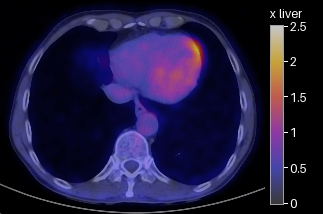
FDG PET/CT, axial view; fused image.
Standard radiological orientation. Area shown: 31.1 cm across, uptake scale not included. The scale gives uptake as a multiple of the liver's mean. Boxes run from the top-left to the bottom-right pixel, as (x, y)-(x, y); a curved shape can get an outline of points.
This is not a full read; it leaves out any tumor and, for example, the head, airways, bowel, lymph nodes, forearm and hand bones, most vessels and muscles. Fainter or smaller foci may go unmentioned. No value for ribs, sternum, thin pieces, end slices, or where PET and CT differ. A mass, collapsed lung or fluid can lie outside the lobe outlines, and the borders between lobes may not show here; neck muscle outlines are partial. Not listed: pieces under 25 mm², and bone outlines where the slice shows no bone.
Thoracic level.
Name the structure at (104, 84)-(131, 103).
Inferior vena cava, mean uptake 0.7 times the liver's.
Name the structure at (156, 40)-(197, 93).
Left ventricle, mean uptake 1.0 times the liver's.
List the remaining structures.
Left upper lobe: outline (191, 22) (204, 26) (215, 36) (226, 53) (233, 72) (223, 72) (200, 81) (207, 65) (207, 52) (204, 46) (200, 47) (191, 32) (183, 28) (183, 25); mean uptake 0.2 times the liver's
Right ribs: (29, 54)-(41, 71) and (23, 90)-(28, 109) and (26, 121)-(31, 141) and (30, 151)-(38, 166) and (93, 157)-(114, 181) and (54, 178)-(70, 188)
Left lower lobe: (142, 73)-(240, 184); mean uptake 0.2 times the liver's
Right lower lobe: (28, 26)-(135, 181); mean uptake 0.1 times the liver's
Left ribs: (228, 54)-(238, 73) and (240, 92)-(246, 110) and (238, 125)-(242, 142) and (226, 154)-(235, 170) and (149, 158)-(168, 182) and (194, 182)-(210, 191)
Vertebrae (parts of two levels): (109, 131)-(154, 182) and (126, 180)-(133, 196); mean uptake 0.6 times the liver's
Left deep back muscles: (135, 181)-(182, 198); mean uptake 0.4 times the liver's
Right middle lobe: (93, 30)-(114, 52)
Myocardium: outline (176, 35) (186, 35) (197, 42) (203, 55) (202, 70) (196, 85) (188, 94) (177, 100) (162, 101) (150, 96) (143, 83) (162, 49); mean uptake 0.8 times the liver's
Aorta: (136, 113)-(158, 135); mean uptake 0.7 times the liver's
Right ventricle: (116, 34)-(175, 84); mean uptake 0.7 times the liver's
Right deep back muscles: (85, 181)-(126, 195); mean uptake 0.3 times the liver's